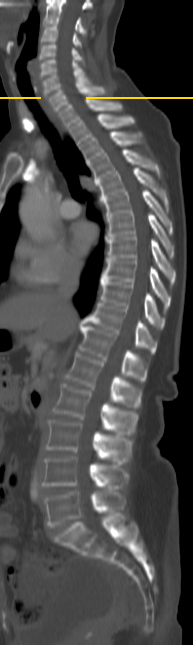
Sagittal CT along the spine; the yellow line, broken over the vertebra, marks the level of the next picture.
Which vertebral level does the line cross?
The slice is at C7.
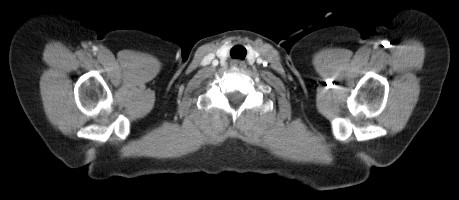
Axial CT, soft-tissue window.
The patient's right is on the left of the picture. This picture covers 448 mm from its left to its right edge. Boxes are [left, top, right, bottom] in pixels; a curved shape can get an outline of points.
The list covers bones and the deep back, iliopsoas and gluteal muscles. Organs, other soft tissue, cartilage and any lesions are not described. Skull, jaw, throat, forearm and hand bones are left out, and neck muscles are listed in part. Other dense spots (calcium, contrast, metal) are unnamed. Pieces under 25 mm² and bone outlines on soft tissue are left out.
[{"structure": "C7 vertebra", "location": "outline 228,73 252,79 256,92 261,91 261,86 270,87 270,91 261,93 260,103 257,101 237,114 249,92 222,89 218,81 213,84 218,89 208,92 211,82"}, {"structure": "part of T1", "location": "[197, 90, 235, 117] and [259, 101, 272, 111]"}, {"structure": "left clavicle", "location": "[331, 119, 351, 139]"}, {"structure": "right clavicle", "location": "[114, 116, 129, 137]"}, {"structure": "left humerus", "location": "[347, 71, 388, 119]"}, {"structure": "right humerus", "location": "[74, 70, 113, 117]"}, {"structure": "left scapula", "location": "[350, 116, 384, 140]"}, {"structure": "right scapula", "location": "[78, 114, 115, 141]"}, {"structure": "left deep back muscles (part)", "location": "[239, 112, 264, 140]"}, {"structure": "right deep back muscles (part)", "location": "[199, 110, 226, 137]"}]